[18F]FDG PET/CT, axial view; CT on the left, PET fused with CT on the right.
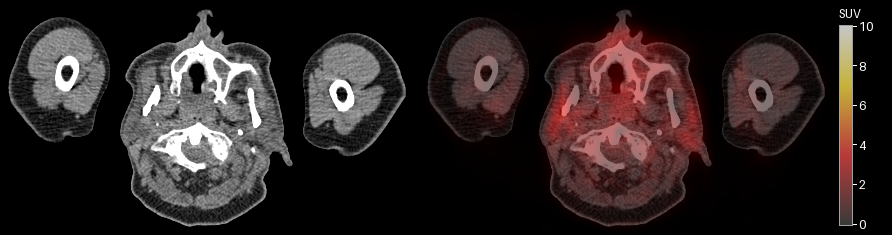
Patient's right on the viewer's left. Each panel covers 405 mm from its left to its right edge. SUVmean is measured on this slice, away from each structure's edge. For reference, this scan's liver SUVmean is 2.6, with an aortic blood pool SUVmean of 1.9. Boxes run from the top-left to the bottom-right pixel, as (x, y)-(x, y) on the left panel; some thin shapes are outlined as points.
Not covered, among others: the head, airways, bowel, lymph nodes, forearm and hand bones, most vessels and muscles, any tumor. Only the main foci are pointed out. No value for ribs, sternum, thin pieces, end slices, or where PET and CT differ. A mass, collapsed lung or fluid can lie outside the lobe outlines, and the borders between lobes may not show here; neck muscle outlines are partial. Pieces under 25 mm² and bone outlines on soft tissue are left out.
Level of the upper cervical spine.
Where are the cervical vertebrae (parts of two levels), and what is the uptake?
Outline (198, 123) (229, 138) (230, 145) (223, 159) (214, 153) (213, 141) (198, 130) (191, 131) (180, 141) (180, 151) (181, 156) (191, 163) (204, 164) (203, 168) (190, 170) (178, 162) (180, 154) (151, 148) (162, 135) and (190, 131)-(200, 143); mean SUV 1.8.
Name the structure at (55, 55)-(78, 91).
Right humerus, mean SUV 0.8.
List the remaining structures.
Left humerus: (330, 79)-(353, 111); mean SUV 0.5
Focal uptake at the level of the upper neck, far right of the midline, at (138, 104)-(144, 119): SUV up to 3.8 here.